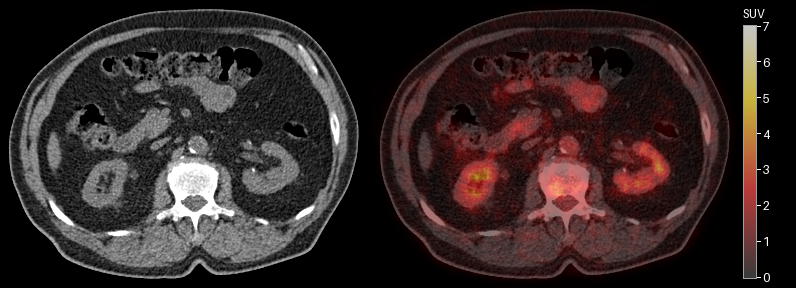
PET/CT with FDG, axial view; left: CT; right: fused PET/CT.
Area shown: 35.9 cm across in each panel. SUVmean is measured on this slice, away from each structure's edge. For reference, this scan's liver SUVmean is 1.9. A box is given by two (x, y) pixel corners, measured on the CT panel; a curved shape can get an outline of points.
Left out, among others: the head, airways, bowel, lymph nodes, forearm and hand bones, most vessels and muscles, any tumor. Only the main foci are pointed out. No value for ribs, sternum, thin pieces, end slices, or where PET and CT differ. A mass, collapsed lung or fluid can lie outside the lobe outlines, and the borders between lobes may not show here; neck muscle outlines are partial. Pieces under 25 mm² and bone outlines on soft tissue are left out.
Abdomen.
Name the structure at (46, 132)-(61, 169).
Liver.
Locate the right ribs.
At (50, 200)-(72, 225) and (107, 230)-(127, 234).
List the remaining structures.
Left psoas: (220, 170)-(230, 200)
Right deep back muscles: (110, 223)-(190, 263); SUVmean 0.6
Vertebra: (157, 164)-(232, 229); SUVmean 2.5
Left deep back muscles: (202, 217)-(278, 257); SUVmean 0.6
Right kidney: (82, 158)-(127, 206); SUVmean 2.3, above the liver
Aorta: (188, 135)-(207, 154); SUVmean 1.8, similar to the liver
Left kidney: (242, 141)-(298, 192); SUVmean 2.6, above the liver
Pancreas: (134, 109)-(170, 137); SUVmean 1.7, similar to the liver
Right psoas: (154, 176)-(169, 205); SUVmean 0.7
Inferior vena cava: (151, 138)-(166, 149)
Left ribs: (330, 112)-(338, 142) and (297, 206)-(313, 217)